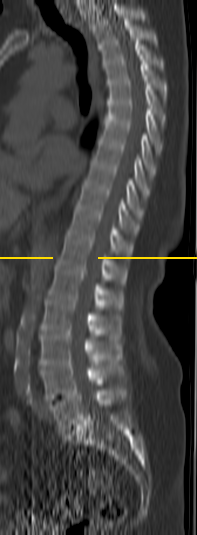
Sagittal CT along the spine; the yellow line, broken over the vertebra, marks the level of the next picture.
The slice is at T12.
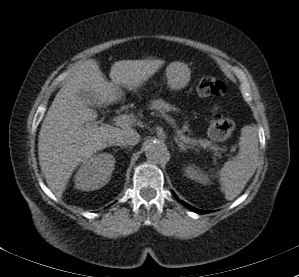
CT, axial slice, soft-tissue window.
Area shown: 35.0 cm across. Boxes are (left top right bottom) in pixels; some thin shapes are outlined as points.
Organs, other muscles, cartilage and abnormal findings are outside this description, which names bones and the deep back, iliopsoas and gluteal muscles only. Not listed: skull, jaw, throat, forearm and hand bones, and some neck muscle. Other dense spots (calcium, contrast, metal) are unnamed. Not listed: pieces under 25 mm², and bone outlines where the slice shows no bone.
Anatomy:
T12 vertebra: (132 164 163 212)
Left 9th rib: (259 128 264 145)
Left 10th rib: (230 193 247 208)
Left 11th rib: (187 212 198 217)
Left 12th rib: (164 191 172 200)
Right 9th rib: (32 107 42 128)
Right 10th rib: (40 182 55 200)
Right 11th rib: (82 212 96 218)
Right 12th rib: (120 190 132 201)
Left deep back muscles: (153 209 203 236)
Right deep back muscles: (92 208 142 235)